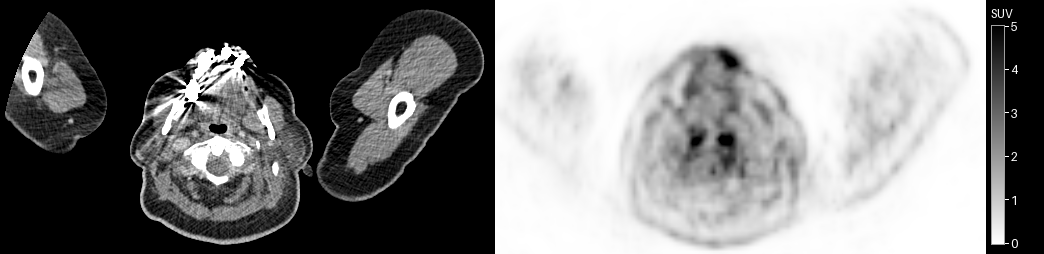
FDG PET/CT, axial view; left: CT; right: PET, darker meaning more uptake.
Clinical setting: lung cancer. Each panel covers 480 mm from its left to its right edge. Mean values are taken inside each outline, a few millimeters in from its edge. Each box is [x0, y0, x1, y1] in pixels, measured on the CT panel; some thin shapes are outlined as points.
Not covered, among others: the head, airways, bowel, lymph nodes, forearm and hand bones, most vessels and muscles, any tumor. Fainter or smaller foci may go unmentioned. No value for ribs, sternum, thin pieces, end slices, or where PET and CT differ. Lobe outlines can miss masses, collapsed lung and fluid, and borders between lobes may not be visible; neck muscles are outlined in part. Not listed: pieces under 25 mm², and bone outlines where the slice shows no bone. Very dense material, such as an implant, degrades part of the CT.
Level of the upper cervical spine.
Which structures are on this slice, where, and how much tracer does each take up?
| Structure | Location | Uptake |
|---|---|---|
| left humerus | [388, 91, 414, 129] | mean SUV 0.8 |
| right humerus | [22, 57, 43, 94] | mean SUV 0.9 |
| cervical vertebrae (parts of two levels) | [184, 137, 251, 167] and [212, 142, 223, 155] and [206, 173, 227, 184] | mean SUV 3.2 outside the focus |
There is a focus of increased uptake at the edge of the spine (peak above the display maximum of SUV 5), at [223, 134, 238, 145]. A focus of increased uptake lies at the level of the upper neck, over 4 cm in front of the spine, at [226, 51, 242, 67]; peak above the display maximum of SUV 5. There is a focus of increased uptake at the level of the upper neck, right of the midline, next to the spine (peak above the display maximum of SUV 5), at [196, 135, 207, 145]. Uptake next to a vertebra can come from degenerative change or muscle, though infection, inflammation or a tumor can look alike.